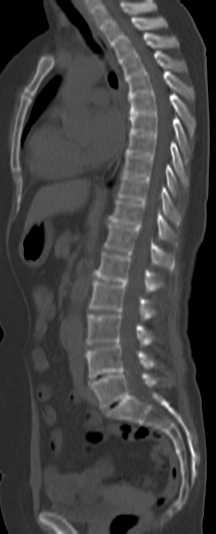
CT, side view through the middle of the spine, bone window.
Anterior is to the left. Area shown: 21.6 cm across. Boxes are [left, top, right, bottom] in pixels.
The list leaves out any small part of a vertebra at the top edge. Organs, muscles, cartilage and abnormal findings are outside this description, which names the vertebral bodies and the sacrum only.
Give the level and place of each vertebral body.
Vertebral levels from the top down:
C7: [87, 0, 100, 9] (only partly shown)
T1: [96, 10, 110, 25]
T2: [105, 26, 121, 41]
T3: [114, 41, 132, 58]
T4: [122, 57, 142, 76]
T5: [129, 75, 151, 94]
T6: [129, 94, 155, 113]
T7: [131, 114, 157, 134]
T8: [129, 135, 155, 155]
T9: [125, 156, 151, 176]
T10: [120, 180, 149, 198]
T11: [113, 201, 144, 224]
T12: [106, 225, 136, 251]
L1: [98, 255, 128, 281]
L2: [90, 282, 124, 308]
L3: [87, 315, 119, 341]
L4: [87, 346, 122, 376]
L5: [94, 375, 125, 406]
Sacrum and coccyx: [107, 393, 197, 518]